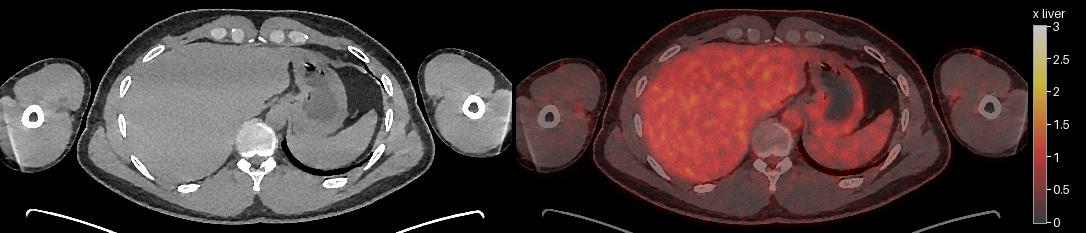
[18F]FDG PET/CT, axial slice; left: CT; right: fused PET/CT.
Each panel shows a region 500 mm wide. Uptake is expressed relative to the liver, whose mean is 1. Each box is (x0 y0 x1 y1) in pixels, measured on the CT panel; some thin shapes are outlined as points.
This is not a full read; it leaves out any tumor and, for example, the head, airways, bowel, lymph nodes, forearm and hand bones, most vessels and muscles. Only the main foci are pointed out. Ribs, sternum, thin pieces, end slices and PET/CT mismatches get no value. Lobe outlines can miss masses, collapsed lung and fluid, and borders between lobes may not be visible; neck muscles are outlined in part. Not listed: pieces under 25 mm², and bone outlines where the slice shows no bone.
Level of the lung bases and upper abdomen.
Liver, (126 43 301 180), mean uptake on this slice 1.0 times the whole liver's mean. Left lower lobe at outline 284,141 292,157 302,166 319,172 344,171 340,174 331,175 313,174 312,172 304,171 287,157 282,148. Spleen (288 110 378 168): mean uptake 0.7 times the liver's. Stomach (282 57 347 138): mean uptake 0.5 times the liver's. Aorta (265 107 286 128): mean uptake 0.9 times the liver's. Inferior vena cava, (236 98 253 119), mean uptake 1.0 times the liver's. Left deep back muscles (263 173 323 207): mean uptake 0.2 times the liver's. The right deep back muscles are at (195 173 251 210), mean uptake 0.2 times the liver's. Left humerus, (462 95 484 119), mean uptake 0.1 times the liver's. The right humerus is at (21 104 43 128), mean uptake 0.1 times the liver's. Vertebrae (parts of two levels): (238 121 275 168) and (244 169 261 191). Right ribs: (143 45 163 61) and (120 76 130 95) and (118 114 125 135) and (131 156 153 178) and (178 185 199 192). The left ribs are at (348 47 368 61) and (381 74 391 93) and (386 108 393 129) and (365 144 384 169) and (323 178 347 187).